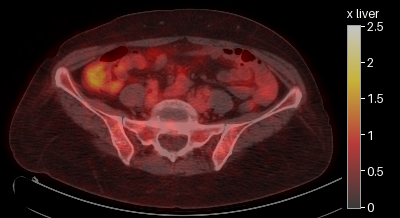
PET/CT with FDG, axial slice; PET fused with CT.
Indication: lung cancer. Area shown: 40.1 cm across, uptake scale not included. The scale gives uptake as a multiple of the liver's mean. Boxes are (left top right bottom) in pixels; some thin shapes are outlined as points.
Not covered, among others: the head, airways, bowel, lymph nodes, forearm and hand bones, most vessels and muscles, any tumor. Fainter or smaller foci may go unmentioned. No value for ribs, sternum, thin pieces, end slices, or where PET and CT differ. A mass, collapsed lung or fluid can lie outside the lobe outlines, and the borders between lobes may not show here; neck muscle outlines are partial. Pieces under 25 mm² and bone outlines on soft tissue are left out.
Pelvic level.
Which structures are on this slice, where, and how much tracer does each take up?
Anatomy and uptake:
Left iliac artery: (202 88 209 95)
Right iliac artery: (148 81 157 90)
Left iliac vein: (187 96 206 112)
Right iliac vein: (144 93 156 107)
Left deep back muscles: (175 154 208 174); mean uptake 0.3 times the liver's
Right deep back muscles: (134 150 166 173); mean uptake 0.3 times the liver's
Right gluteus maximus: (94 142 112 154)
Left gluteus medius: (235 110 291 151); mean uptake 0.3 times the liver's
Right gluteus medius: outline 60,92 71,97 104,125 109,142 80,125 67,113 59,100; mean uptake 0.3 times the liver's
Left psoas: (206 90 231 112); mean uptake 0.2 times the liver's
Left iliacus: (229 112 259 122)
Right psoas: (120 85 145 106); mean uptake 0.4 times the liver's
Right iliacus: (85 98 117 113)
Left ilium: outline 294,88 301,94 297,105 245,128 234,142 230,154 216,169 212,157 226,125 258,118 278,105; mean uptake 0.7 times the liver's
Right ilium: outline 61,67 66,69 72,85 83,99 104,113 120,117 123,132 133,148 128,164 120,158 105,122 56,84 56,73; mean uptake 0.8 times the liver's
Sacrum: (123 116 224 161); mean uptake 0.7 times the liver's